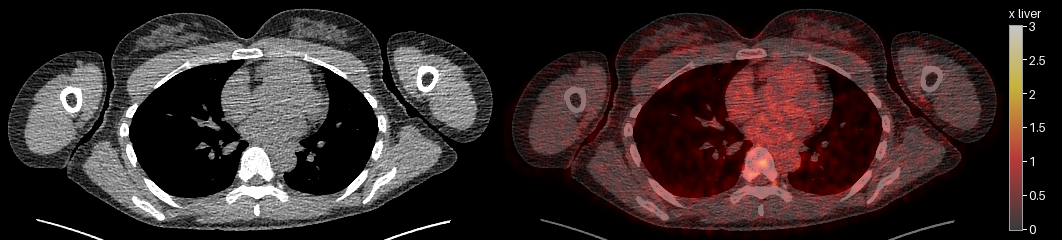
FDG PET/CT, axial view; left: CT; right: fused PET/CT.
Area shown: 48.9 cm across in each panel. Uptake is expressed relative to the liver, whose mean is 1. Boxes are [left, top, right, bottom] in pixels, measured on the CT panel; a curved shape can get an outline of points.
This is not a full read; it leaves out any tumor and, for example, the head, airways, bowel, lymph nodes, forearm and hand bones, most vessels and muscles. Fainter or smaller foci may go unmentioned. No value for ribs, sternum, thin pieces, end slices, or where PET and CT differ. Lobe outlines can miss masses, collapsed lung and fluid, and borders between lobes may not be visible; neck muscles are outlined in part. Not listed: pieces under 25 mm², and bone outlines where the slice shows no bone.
The slice passes through the chest.
On this slice:
Lower lobe of the left lung: [284, 139, 371, 195]; about 0.4 x liver
Lower lobe of the right lung: [134, 131, 248, 198]; about 0.3 x liver
Middle lobe of the right lung: [129, 70, 229, 142]; about 0.3 x liver
Upper lobe of the left lung: [306, 65, 377, 150]; about 0.3 x liver
Upper lobe of the right lung: [189, 61, 242, 75]
Heart muscle: [285, 86, 327, 121]; about 0.5 x liver
Left atrium: [242, 109, 302, 142]; about 0.8 x liver
Right atrium: [220, 71, 251, 121]; about 0.8 x liver
Left ventricle: [282, 94, 298, 110]
Right ventricle: [259, 60, 311, 90]; about 0.7 x liver
Aorta: [252, 85, 280, 110] and [273, 150, 297, 172]; about 0.8 x liver
Left paraspinal muscles: [262, 197, 299, 216]; about 0.3 x liver
Right paraspinal muscles: [216, 197, 253, 216]; about 0.3 x liver
Left humerus: [416, 65, 438, 91]; about 0.2 x liver
Right humerus: [60, 87, 82, 112]; about 0.2 x liver
Left scapula: [364, 168, 395, 202]
Right scapula: [133, 197, 163, 219]
Sternum: [233, 48, 261, 58]
Vertebrae (parts of two levels): [239, 148, 271, 179] and [226, 186, 287, 202] and [254, 205, 258, 214]; about 0.9 x liver
Right ribs: [155, 63, 187, 87] and [126, 105, 136, 116] and [120, 125, 127, 136] and [126, 145, 136, 165] and [145, 179, 178, 207]
Left ribs: [305, 55, 344, 76] and [365, 92, 376, 105] and [379, 115, 385, 130] and [373, 142, 381, 159] and [339, 171, 367, 199]